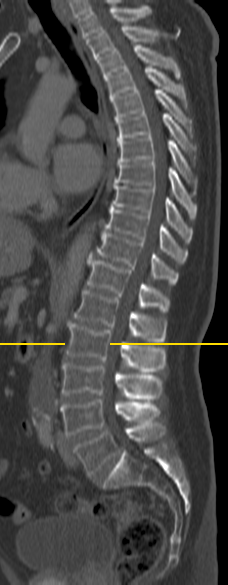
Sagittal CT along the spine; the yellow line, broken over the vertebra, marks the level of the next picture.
The line runs through the body of L2.
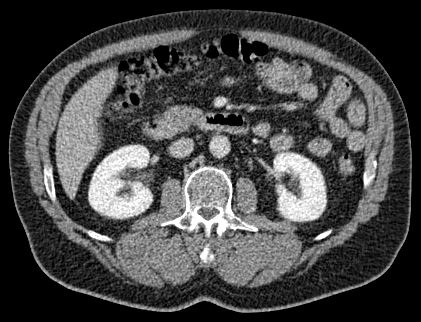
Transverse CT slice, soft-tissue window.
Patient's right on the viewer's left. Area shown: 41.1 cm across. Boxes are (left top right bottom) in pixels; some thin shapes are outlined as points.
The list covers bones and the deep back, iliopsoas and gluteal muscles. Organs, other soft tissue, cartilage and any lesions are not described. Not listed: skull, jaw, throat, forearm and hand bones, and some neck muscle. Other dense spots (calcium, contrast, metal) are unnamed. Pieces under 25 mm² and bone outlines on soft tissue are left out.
The part of L1 is at (201 251 206 258). The L2 vertebra is at (161 167 255 235). Left 12th rib at (316 230 331 238). The right 11th rib is at (44 170 54 196). Right 12th rib at (87 231 109 239). Left deep back muscles at (216 231 295 283). Right deep back muscles at (121 231 200 281). The left psoas is at (236 179 255 213). The right psoas is at (161 179 180 215).